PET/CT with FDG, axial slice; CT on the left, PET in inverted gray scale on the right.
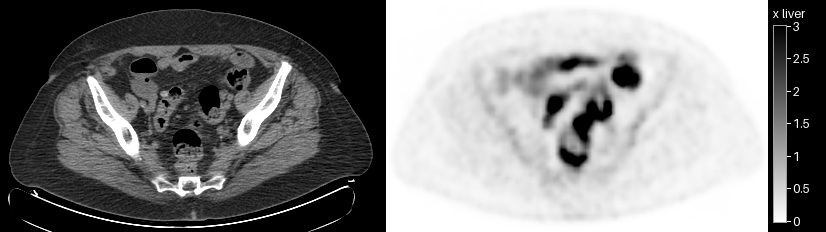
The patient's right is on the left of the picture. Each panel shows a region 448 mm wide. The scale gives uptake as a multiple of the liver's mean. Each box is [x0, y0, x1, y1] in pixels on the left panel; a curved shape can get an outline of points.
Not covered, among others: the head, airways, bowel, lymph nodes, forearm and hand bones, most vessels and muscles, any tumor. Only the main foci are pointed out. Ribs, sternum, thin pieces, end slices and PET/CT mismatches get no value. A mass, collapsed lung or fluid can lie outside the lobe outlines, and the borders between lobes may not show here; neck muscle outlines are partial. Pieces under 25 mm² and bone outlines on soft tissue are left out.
The slice passes through the pelvis.
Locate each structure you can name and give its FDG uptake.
Outlined structures:
- Left iliac artery: [226, 94, 234, 101]
- Right iliac artery: [140, 101, 145, 106]
- Left iliac vein: [222, 101, 230, 110]
- Right iliac vein: [144, 106, 152, 113]
- Left gluteus maximus: outline 309,133 314,134 317,139 316,148 311,155 240,193 225,193 225,185 263,153 286,139; mean uptake 0.3 times the liver's
- Right gluteus maximus: outline 63,140 119,163 150,184 156,193 155,198 140,198 68,166 58,152 58,145; mean uptake 0.3 times the liver's
- Left gluteus medius: [257, 80, 315, 147]; mean uptake 0.3 times the liver's
- Right gluteus medius: outline 72,87 78,92 82,116 119,153 111,153 95,146 81,146 64,135 58,103 61,94; mean uptake 0.4 times the liver's
- Left gluteus minimus: outline 291,72 296,75 298,82 289,105 278,117 264,124 280,101 284,80; mean uptake 0.3 times the liver's
- Right gluteus minimus: outline 82,82 87,86 94,108 112,131 112,137 97,127 88,116 79,89
- Left iliopsoas: outline 275,68 278,68 278,75 264,97 250,111 240,110 234,102 235,95 243,90 253,92; mean uptake 0.3 times the liver's
- Right iliopsoas: [101, 83, 137, 120]; mean uptake 0.4 times the liver's
- Left ilium: outline 283,62 290,69 276,106 261,121 254,137 245,145 239,144 238,128 243,118 269,93; mean uptake 0.7 times the liver's
- Right ilium: outline 90,76 98,84 110,106 134,131 138,144 137,157 132,157 125,151 114,131 98,113 87,81; mean uptake 0.8 times the liver's
- Sacrum: [153, 175, 224, 195]; mean uptake 0.5 times the liver's
There is increased uptake outside the named organs at [226, 62, 253, 87] (peak above 3 times the liver's mean, the top of the scale). Uptake is also increased at [186, 95, 225, 146], [158, 94, 180, 123], [173, 145, 201, 167] and [171, 57, 209, 70] (brightest of these: peak above 3 times the liver's mean, the top of the scale).